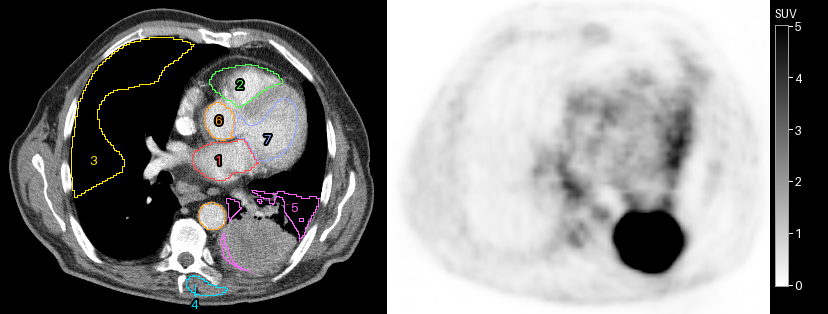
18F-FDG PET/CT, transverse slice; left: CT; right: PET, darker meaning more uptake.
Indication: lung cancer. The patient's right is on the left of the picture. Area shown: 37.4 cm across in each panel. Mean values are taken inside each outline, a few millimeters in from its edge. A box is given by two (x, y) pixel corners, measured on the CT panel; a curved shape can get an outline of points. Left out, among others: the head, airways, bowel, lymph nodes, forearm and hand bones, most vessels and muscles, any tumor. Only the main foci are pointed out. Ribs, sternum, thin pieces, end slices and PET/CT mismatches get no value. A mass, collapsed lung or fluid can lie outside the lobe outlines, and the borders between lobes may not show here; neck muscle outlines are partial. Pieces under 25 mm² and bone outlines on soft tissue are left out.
Thoracic level.
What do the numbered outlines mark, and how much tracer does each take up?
1: left atrium, SUVmean 1.4
2: right ventricle, SUVmean 1.2
3: right upper lobe, SUVmean 0.3
4: left deep back muscles, SUVmean 0.6
5: left lower lobe
6: aorta, SUVmean 2.0
7: left ventricle, SUVmean 2.1
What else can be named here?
Right lower lobe: (75, 170)-(179, 260); SUVmean 0.5
Right middle lobe: outline (194, 45) (219, 45) (225, 50) (206, 58) (185, 76) (174, 102) (173, 123) (167, 138) (162, 146) (154, 143) (148, 147) (150, 158) (145, 166) (123, 170) (125, 159) (100, 127) (100, 105) (114, 91) (158, 82) (165, 68) (178, 61); SUVmean 0.4
Left upper lobe: outline (305, 82) (315, 88) (324, 114) (327, 146) (319, 197) (302, 197) (284, 190) (274, 193) (251, 189) (251, 182) (293, 170) (308, 149) (309, 110) (303, 87); SUVmean 0.7
Myocardium: outline (280, 84) (290, 85) (304, 96) (308, 108) (307, 138) (299, 157) (290, 166) (263, 170) (257, 166) (259, 162) (278, 158) (294, 140) (296, 104) (288, 97) (279, 98) (264, 117) (253, 124) (246, 123) (239, 111) (263, 91); SUVmean 2.3
Right atrium: (175, 85)-(204, 130); SUVmean 1.8
Pulmonary artery: (157, 156)-(173, 167)
Right deep back muscles: (134, 273)-(176, 290); SUVmean 0.4
Left scapula: outline (352, 174) (354, 189) (342, 205) (337, 222) (322, 240) (322, 234) (337, 217) (338, 206) (347, 192)
Right scapula: outline (36, 155) (41, 158) (43, 163) (47, 197) (54, 212) (64, 223) (64, 229) (45, 198) (43, 177) (32, 162)
Sternum: (200, 30)-(234, 46)
Vertebrae (parts of two levels): (154, 219)-(219, 284) and (179, 275)-(185, 289); SUVmean 0.5
Right ribs: (103, 27)-(144, 58) and (65, 102)-(76, 138) and (62, 164)-(70, 192) and outline (72, 218) (79, 225) (88, 243) (93, 248) (97, 260) (101, 261) (92, 260) (86, 254) (75, 235) (71, 223) and (161, 245)-(169, 257)
Left ribs: (280, 48)-(311, 80) and (326, 122)-(335, 157) and (320, 176)-(330, 204) and outline (314, 227) (313, 237) (301, 258) (285, 274) (272, 280) (281, 275) (291, 264) (292, 255) (309, 230) and (203, 249)-(212, 264)
Increased uptake in the chest, left of the midline, next to the left lower lobe and a left rib covers (225, 201)-(297, 273) (peak above SUV 5, the top of the scale). Focal uptake in the chest, near the midline, at (177, 181)-(192, 196): peak SUV 4.0 in this picture.